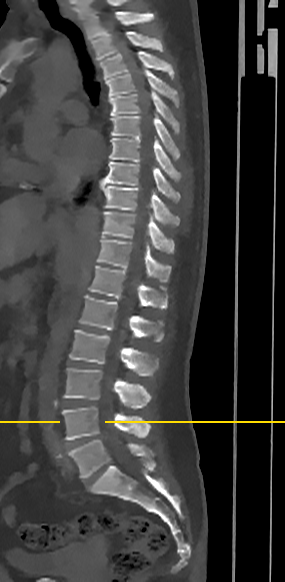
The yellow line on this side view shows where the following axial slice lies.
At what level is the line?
The line crosses the L4 vertebral body.
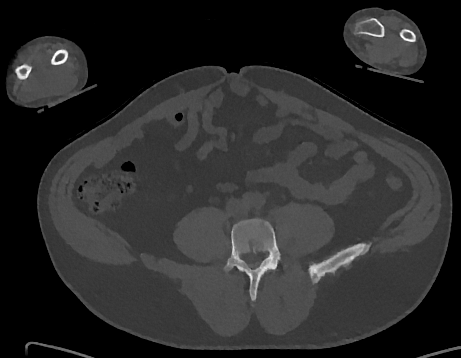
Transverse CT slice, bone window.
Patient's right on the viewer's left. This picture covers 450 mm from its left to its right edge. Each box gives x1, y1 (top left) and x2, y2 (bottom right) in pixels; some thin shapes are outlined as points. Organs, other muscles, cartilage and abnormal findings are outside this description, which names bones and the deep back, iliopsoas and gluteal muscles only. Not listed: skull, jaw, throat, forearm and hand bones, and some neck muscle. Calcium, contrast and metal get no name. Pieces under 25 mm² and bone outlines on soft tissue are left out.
| Structure | Location |
|---|---|
| L4 vertebra | x1=226 y1=220 x2=278 y2=302 |
| left ilium | outline 373,237 372,247 366,253 325,273 317,284 308,282 307,269 310,266 |
| left deep back muscles | x1=260 y1=270 x2=311 y2=329 |
| right deep back muscles | x1=189 y1=272 x2=247 y2=331 |
| left psoas | x1=274 y1=204 x2=328 y2=251 |
| right psoas | x1=177 y1=209 x2=227 y2=259 |